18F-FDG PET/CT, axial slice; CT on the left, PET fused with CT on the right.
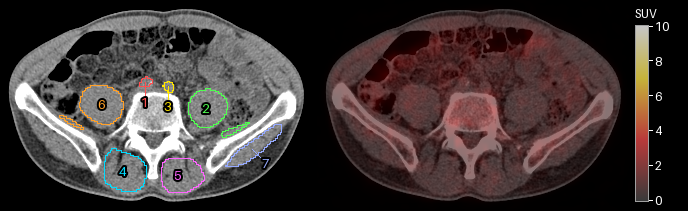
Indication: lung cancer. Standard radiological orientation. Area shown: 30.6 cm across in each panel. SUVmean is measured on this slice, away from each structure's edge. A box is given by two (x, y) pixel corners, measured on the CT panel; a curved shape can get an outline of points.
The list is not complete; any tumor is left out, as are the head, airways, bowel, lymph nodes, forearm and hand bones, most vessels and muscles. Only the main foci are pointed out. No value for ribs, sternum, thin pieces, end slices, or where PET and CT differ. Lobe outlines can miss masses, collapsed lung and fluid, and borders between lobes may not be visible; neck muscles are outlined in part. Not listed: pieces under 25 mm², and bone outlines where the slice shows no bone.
Lower abdomen, at the iliac crests.
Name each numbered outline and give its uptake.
1: right common iliac artery
2: left psoas and iliacus, SUVmean 0.7
3: left common iliac artery
4: right deep back muscles, SUVmean 0.6
5: left deep back muscles, SUVmean 0.7
6: right psoas and iliacus, SUVmean 0.9
7: left gluteus medius, SUVmean 0.6
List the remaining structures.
Left common iliac vein: (142, 85)-(158, 90)
Right common iliac vein: (130, 88)-(138, 97)
Right gluteus medius: outline (30, 115) (66, 139) (81, 158) (81, 164) (74, 166) (54, 154) (34, 134) (27, 121); SUVmean 0.7
Left ilium: outline (288, 88) (295, 95) (292, 117) (276, 121) (237, 147) (210, 174) (205, 165) (216, 142) (260, 121) (282, 91); SUVmean 1.1
Right ilium: outline (22, 81) (29, 84) (51, 115) (92, 138) (101, 161) (95, 172) (67, 138) (29, 110) (17, 106) (14, 93); SUVmean 1.0
Vertebra: (110, 93)-(192, 178); SUVmean 1.6